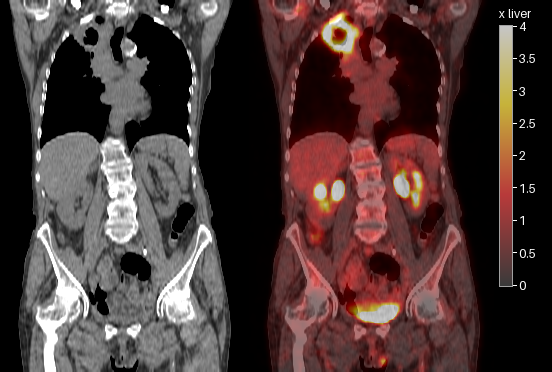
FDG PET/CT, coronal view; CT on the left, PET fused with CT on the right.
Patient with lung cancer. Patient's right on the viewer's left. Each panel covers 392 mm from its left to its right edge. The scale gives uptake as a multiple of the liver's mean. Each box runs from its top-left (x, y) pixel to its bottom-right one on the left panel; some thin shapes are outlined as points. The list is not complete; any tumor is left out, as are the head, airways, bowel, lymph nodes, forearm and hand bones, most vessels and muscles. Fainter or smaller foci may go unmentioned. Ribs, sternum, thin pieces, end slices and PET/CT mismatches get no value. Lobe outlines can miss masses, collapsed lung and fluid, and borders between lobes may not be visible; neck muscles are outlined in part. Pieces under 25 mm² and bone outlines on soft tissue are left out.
The plane lies in the middle of the trunk.
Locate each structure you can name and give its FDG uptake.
Structures:
- Right adrenal: (89, 159) to (96, 171)
- Bladder: (108, 297) to (143, 321); peak above the display maximum of 4 x liver
- Left kidney: outline (136, 153) (149, 153) (154, 159) (158, 159) (159, 163) (165, 163) (169, 171) (172, 172) (180, 191) (175, 212) (172, 215) (167, 215) (164, 218) (163, 215) (159, 215) (157, 212) (154, 203) (166, 206) (169, 202) (169, 191) (163, 187) (159, 172) (153, 165) (148, 165) (146, 169) (150, 178) (149, 187) (149, 184) (143, 180) (143, 175) (137, 165); about 1.9 x liver
- Right kidney: (56, 181) to (92, 230); above the display maximum of 4 x liver
- Liver: (41, 134) to (98, 199); mean uptake on this slice 1.2 times the whole liver's mean
- Lower lobe of the left lung: (126, 103) to (188, 149); about 0.3 x liver
- Lower lobe of the right lung: (40, 84) to (109, 146); about 0.3 x liver
- Middle lobe of the right lung: (46, 69) to (99, 102); about 0.3 x liver
- Upper lobe of the left lung: (129, 16) to (191, 108); about 0.2 x liver
- Upper lobe of the right lung: (50, 34) to (91, 71); about 0.3 x liver
- Spleen: (157, 134) to (189, 183); about 0.8 x liver
- Stomach with its contents: (137, 138) to (165, 152); about 1.2 x liver
- Left atrium: (106, 78) to (141, 112); about 0.8 x liver
- Aorta: (109, 109) to (125, 133) and (123, 41) to (133, 52); about 0.7 x liver
- Left iliac artery: (143, 250) to (147, 255)
- Left iliac vein: (126, 241) to (140, 252)
- Left external iliac vein: (154, 272) to (160, 287)
- Right iliac vein: outline (100, 238) (106, 238) (106, 243) (96, 256) (93, 271) (91, 274) (89, 274) (89, 266) (91, 265) (92, 259) (96, 255)
- Pulmonary artery: (97, 66) to (122, 77) and (127, 59) to (139, 71); about 0.9 x liver
- Left gluteus medius: (204, 244) to (221, 299); about 0.4 x liver
- Right gluteus medius: (26, 241) to (43, 302); about 0.5 x liver
- Left gluteus minimus: (192, 256) to (205, 302); about 0.4 x liver
- Right gluteus minimus: (39, 253) to (55, 302); about 0.4 x liver
- Left iliopsoas muscle: outline (135, 169) (153, 209) (161, 246) (166, 258) (169, 259) (178, 250) (184, 250) (191, 238) (196, 238) (194, 252) (168, 283) (162, 283) (160, 280) (157, 266) (154, 265) (151, 256) (148, 255) (148, 250) (142, 237) (142, 219) and (182, 325) to (194, 343); about 0.5 x liver
- Right iliopsoas muscle: outline (98, 175) (101, 178) (103, 206) (101, 233) (96, 252) (86, 266) (82, 280) (76, 280) (72, 272) (56, 255) (53, 238) (61, 250) (71, 250) (76, 256) (83, 255) (83, 228) (85, 227) (91, 200) (94, 196) and (57, 328) to (65, 340); about 0.5 x liver
- Left iliac bone and acetabulum: outline (200, 225) (205, 225) (209, 231) (210, 243) (202, 247) (194, 263) (194, 268) (188, 281) (189, 296) (174, 296) (164, 306) (163, 315) (157, 315) (157, 300) (167, 287) (167, 284) (189, 262) (197, 243); about 0.7 x liver
- Left pubis: (127, 325) to (140, 337)
- Right iliac bone and acetabulum: outline (45, 222) (47, 222) (49, 228) (49, 237) (55, 255) (58, 256) (60, 262) (66, 266) (70, 274) (78, 281) (87, 297) (89, 306) (87, 315) (83, 315) (81, 302) (71, 299) (70, 296) (59, 296) (56, 293) (59, 281) (53, 268) (52, 259) (45, 244) (37, 237) (37, 231); about 0.9 x liver
- Right pubis: (105, 325) to (116, 340)
- Left clavicle: (162, 6) to (167, 12)
- Right clavicle: (71, 0) to (79, 8)
- Left femur: (166, 297) to (194, 321); about 0.2 x liver
- Right femur: (37, 294) to (79, 371); about 0.4 x liver
- Left humerus: (201, 3) to (216, 15)
- Right humerus: (24, 0) to (51, 15); about 0.4 x liver
- Right scapula: (36, 13) to (47, 21) and (59, 0) to (64, 2)
- Vertebrae (parts of 8 levels): (99, 0) to (128, 5) and (113, 9) to (127, 18) and (103, 138) to (118, 146) and (101, 147) to (129, 168) and (105, 166) to (132, 187) and (109, 184) to (135, 205) and (107, 203) to (136, 224) and (107, 228) to (135, 240); about 1.2 x liver
- Right ribs: (106, 9) to (110, 15) and (80, 13) to (91, 24) and (63, 31) to (68, 40) and (52, 53) to (54, 62) and (46, 69) to (49, 77) and (43, 84) to (46, 90) and (42, 94) to (45, 102) and (40, 106) to (43, 115) and (38, 128) to (40, 137) and (37, 150) to (39, 162) and (36, 172) to (38, 180) and (42, 191) to (44, 196)
- Left ribs: (129, 9) to (134, 15) and (154, 19) to (162, 24) and (173, 31) to (178, 37) and (186, 50) to (190, 58) and (191, 63) to (194, 71) and (192, 78) to (195, 83) and (189, 88) to (192, 96) and (187, 103) to (190, 112) and (187, 125) to (190, 137) and (189, 144) to (192, 155) and (192, 166) to (195, 174)
Increased uptake in or close to the left kidney lies at (144, 169) to (173, 205); peak above the display maximum of 4 x liver. Increased uptake in or close to the right kidney lies at (64, 181) to (95, 212); peak above the display maximum of 4 x liver.
Increased uptake in the chest, right of the midline, next to the upper lobe of the right lung covers (70, 9) to (112, 62) (peak above the display maximum of 4 x liver). There is a focus of increased uptake in the region below the hip bones, left of the midline (up to 2.6 x liver), at (132, 359) to (136, 365). There is a focus of increased uptake in the right arm or shoulder (up to 1.9 x liver), at (48, 3) to (55, 15).